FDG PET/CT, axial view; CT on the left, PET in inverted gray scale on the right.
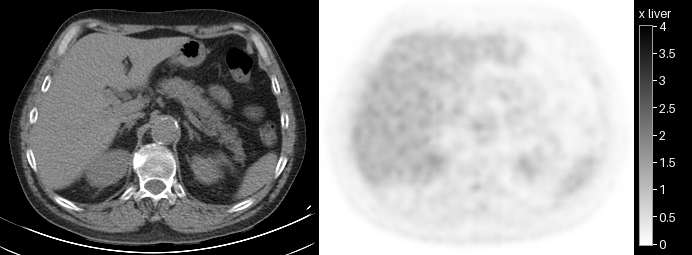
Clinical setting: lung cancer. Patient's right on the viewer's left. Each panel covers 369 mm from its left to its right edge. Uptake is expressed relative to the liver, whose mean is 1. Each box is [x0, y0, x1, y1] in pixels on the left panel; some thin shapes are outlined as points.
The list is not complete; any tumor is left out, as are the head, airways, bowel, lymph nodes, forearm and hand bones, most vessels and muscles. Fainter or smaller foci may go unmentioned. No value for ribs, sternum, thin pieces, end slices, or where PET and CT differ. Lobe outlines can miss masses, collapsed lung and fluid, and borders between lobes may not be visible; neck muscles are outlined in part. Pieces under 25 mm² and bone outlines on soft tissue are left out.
The slice passes through the abdomen.
[{"structure": "left adrenal gland", "location": "[185, 124, 199, 140]"}, {"structure": "right adrenal gland", "location": "[120, 123, 134, 133]"}, {"structure": "left kidney", "location": "[191, 157, 218, 183]"}, {"structure": "right kidney", "location": "[86, 150, 126, 187]", "uptake": "mean uptake 1.1 times the liver's"}, {"structure": "liver", "location": "[32, 33, 188, 188]", "uptake": "here 1.0 times the whole liver's mean"}, {"structure": "pancreas", "location": "outline 170,78 186,80 202,89 202,96 220,111 224,122 236,129 236,136 242,141 240,145 245,156 243,161 235,160 233,151 215,136 205,133 199,117 190,113 180,100 159,91 163,80", "uptake": "mean uptake 0.5 times the liver's"}, {"structure": "spleen", "location": "[235, 153, 276, 198] and [217, 155, 229, 164]", "uptake": "mean uptake 0.8 times the liver's"}, {"structure": "stomach", "location": "[171, 39, 206, 67]", "uptake": "mean uptake 0.7 times the liver's"}, {"structure": "aorta", "location": "[150, 117, 177, 143]", "uptake": "mean uptake 0.8 times the liver's"}, {"structure": "inferior vena cava", "location": "[122, 111, 143, 123]"}, {"structure": "portal and splenic vein", "location": "[189, 112, 203, 131] and [123, 100, 142, 108] and [112, 97, 120, 105]"}, {"structure": "left deep back muscles", "location": "[161, 203, 219, 229]", "uptake": "mean uptake 0.3 times the liver's"}, {"structure": "right deep back muscles", "location": "[89, 202, 149, 229]", "uptake": "mean uptake 0.4 times the liver's"}, {"structure": "vertebra", "location": "[134, 156, 175, 203]", "uptake": "mean uptake 0.5 times the liver's"}, {"structure": "right ribs", "location": "[42, 76, 49, 92] and [30, 108, 36, 123] and [27, 151, 35, 170] and [121, 189, 132, 199] and [56, 197, 80, 210]"}, {"structure": "left ribs", "location": "[272, 78, 279, 93] and [282, 115, 287, 128] and [275, 159, 286, 176] and [174, 184, 184, 196] and [228, 201, 251, 212]"}]